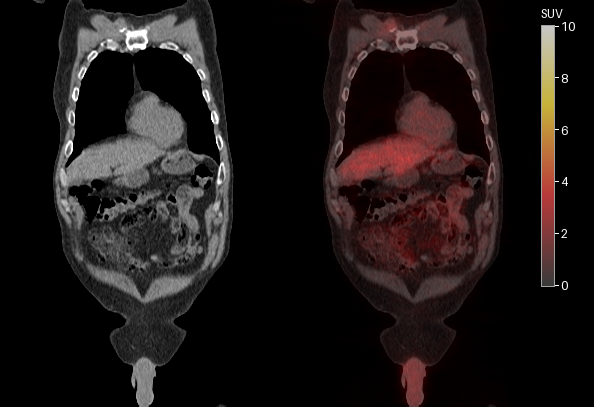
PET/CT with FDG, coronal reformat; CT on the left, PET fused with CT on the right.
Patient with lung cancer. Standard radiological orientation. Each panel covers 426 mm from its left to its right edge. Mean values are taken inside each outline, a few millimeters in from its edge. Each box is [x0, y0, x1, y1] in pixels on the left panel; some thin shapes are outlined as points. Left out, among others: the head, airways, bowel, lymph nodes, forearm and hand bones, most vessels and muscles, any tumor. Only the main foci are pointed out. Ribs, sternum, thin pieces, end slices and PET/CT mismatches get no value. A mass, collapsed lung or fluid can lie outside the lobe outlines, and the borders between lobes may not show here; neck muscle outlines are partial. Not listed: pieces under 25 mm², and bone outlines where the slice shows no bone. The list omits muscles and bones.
The plane lies in the front part of the trunk.
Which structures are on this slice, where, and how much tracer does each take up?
Gallbladder at [70, 178, 81, 185]. Liver [66, 141, 163, 181]: mean SUV 2.4. Lower lobe of the left lung at [207, 144, 218, 162]. Lower lobe of the right lung: [68, 152, 77, 162]. Middle lobe of the right lung, [73, 96, 127, 153], mean SUV 0.3. Upper lobe of the left lung [134, 49, 214, 153]: mean SUV 0.3. Upper lobe of the right lung [79, 54, 133, 98]: mean SUV 0.3. Stomach with its contents [160, 154, 194, 173] and [115, 167, 148, 187] and [152, 169, 159, 173]: mean SUV 1.0. Heart muscle at [162, 109, 184, 142]. Left ventricle: [168, 116, 179, 136]. The right ventricle is at [129, 94, 169, 145], mean SUV 1.4.